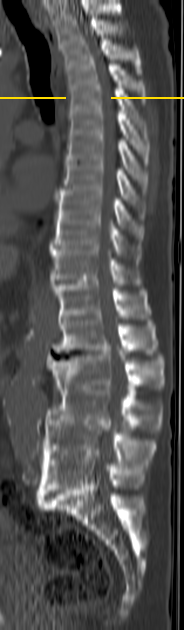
The yellow line on this side view shows where the following axial slice lies.
The line runs through the body of T5.
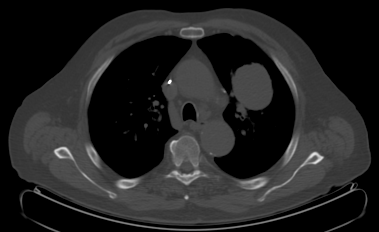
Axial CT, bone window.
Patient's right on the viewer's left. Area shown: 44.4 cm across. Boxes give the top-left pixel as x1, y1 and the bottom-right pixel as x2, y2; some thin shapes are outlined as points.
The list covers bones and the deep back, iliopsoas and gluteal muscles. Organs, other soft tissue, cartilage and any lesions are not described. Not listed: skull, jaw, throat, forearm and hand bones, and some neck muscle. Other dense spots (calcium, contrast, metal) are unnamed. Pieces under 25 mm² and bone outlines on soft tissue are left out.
[{"structure": "T5 vertebra", "location": "x1=170 y1=136 x2=199 y2=167 and x1=165 y1=170 x2=215 y2=184"}, {"structure": "left 3rd rib", "location": "outline 273,56 291,77 296,89 297,98 294,96 282,72 275,63"}, {"structure": "left 4th rib", "location": "x1=283 y1=136 x2=297 y2=165"}, {"structure": "left 5th rib", "location": "x1=236 y1=178 x2=266 y2=189"}, {"structure": "right 3rd rib", "location": "outline 111,56 109,63 99,75 87,98 87,90 92,77"}, {"structure": "right 4th rib", "location": "x1=86 y1=144 x2=100 y2=168"}, {"structure": "right 5th rib", "location": "x1=116 y1=178 x2=141 y2=188"}, {"structure": "sternum", "location": "x1=180 y1=27 x2=203 y2=37"}, {"structure": "left scapula", "location": "outline 312,152 317,152 322,156 322,159 315,164 302,166 288,182 270,191 262,200 259,199 270,188 285,182"}, {"structure": "right scapula", "location": "outline 61,146 70,151 78,167 89,178 102,185 106,190 113,192 115,196 111,197 106,191 94,185 81,173 71,159 56,156 54,150"}, {"structure": "left deep back muscles", "location": "x1=191 y1=179 x2=219 y2=198"}, {"structure": "right deep back muscles", "location": "x1=154 y1=180 x2=182 y2=199"}]